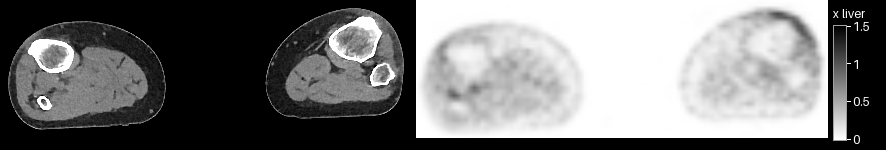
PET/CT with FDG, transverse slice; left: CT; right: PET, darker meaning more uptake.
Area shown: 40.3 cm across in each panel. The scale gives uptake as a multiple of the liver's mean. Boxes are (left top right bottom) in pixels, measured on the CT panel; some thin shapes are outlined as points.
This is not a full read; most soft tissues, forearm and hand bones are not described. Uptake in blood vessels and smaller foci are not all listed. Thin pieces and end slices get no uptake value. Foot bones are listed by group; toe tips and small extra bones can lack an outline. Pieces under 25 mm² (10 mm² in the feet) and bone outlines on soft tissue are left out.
Lower legs.
| Structure | Location | Uptake |
|---|---|---|
| left fibula | (370 63 394 85) | mean uptake 0.1 times the liver's |
| right fibula | (37 95 50 109) | - |
| left tibia | (329 15 382 62) | mean uptake 0.1 times the liver's |
| right tibia | (28 38 73 72) | mean uptake 0.1 times the liver's |
Focal uptake in the left lower leg, next to the left tibia, at (355 12 394 39): peak uptake 1.0 times the liver's mean. Blood vessels and other physiologic uptake can look like this, as can disease.